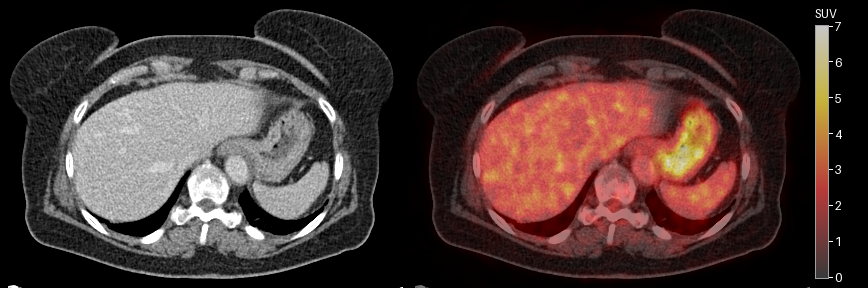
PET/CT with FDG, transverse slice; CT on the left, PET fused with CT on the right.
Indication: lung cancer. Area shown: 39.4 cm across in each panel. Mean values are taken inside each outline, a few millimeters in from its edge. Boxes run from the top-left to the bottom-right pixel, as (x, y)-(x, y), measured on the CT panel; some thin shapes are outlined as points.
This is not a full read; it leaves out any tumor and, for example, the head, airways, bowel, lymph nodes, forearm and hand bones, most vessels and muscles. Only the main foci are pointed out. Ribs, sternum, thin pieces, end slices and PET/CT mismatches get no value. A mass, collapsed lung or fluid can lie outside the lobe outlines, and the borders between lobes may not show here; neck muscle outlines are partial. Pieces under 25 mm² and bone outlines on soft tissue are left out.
Lower chest and upper abdomen.
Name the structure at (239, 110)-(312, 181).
Stomach, SUVmean 4.4; within 1 cm of its outline or inside it: peak SUV 6.7 in this picture.
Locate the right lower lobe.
Outline (187, 173) (165, 220) (152, 232) (130, 235) (112, 229) (101, 220) (123, 224) (151, 216) (166, 203).
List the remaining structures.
Liver: (73, 82)-(263, 220); SUVmean 2.8
Right ribs: (75, 102)-(86, 123) and (67, 153)-(73, 177) and (82, 209)-(108, 234) and (142, 229)-(163, 243)
Aorta: (226, 156)-(248, 184); SUVmean 2.2
Right deep back muscles: (158, 221)-(198, 252); SUVmean 1.0
Left ribs: (320, 99)-(334, 121) and (334, 154)-(342, 179) and (291, 212)-(324, 240) and (246, 226)-(263, 238)
Inferior vena cava: (178, 150)-(200, 166)
Left lower lobe: outline (244, 191) (248, 191) (259, 208) (283, 221) (297, 221) (322, 210) (300, 229) (288, 233) (267, 232) (247, 220) (239, 203) (239, 196); SUVmean 1.3
Spleen: (253, 162)-(328, 218); SUVmean 2.8
Left deep back muscles: (209, 222)-(257, 253); SUVmean 0.9
Vertebrae (parts of two levels): (176, 176)-(235, 227) and (201, 224)-(208, 240); SUVmean 1.9